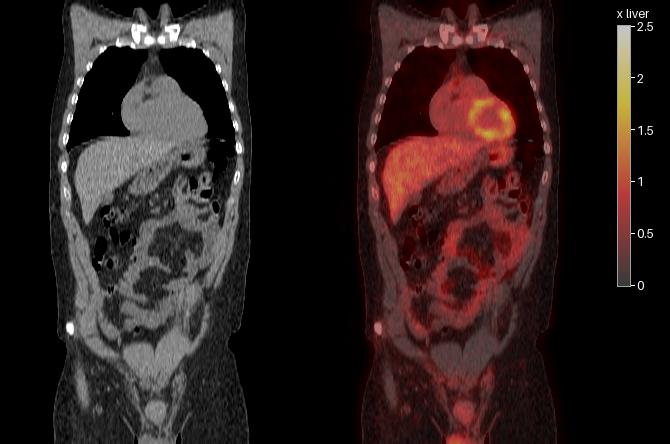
PET/CT with FDG, coronal reformat; CT on the left, PET fused with CT on the right.
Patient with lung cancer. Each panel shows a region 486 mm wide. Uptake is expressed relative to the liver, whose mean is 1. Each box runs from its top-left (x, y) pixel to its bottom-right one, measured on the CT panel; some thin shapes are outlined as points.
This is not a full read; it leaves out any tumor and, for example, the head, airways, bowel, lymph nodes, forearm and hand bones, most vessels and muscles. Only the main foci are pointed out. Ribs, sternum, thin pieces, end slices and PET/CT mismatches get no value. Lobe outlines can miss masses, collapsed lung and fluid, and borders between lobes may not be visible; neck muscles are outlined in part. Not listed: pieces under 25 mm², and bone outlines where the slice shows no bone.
The plane lies in the front part of the trunk.
[{"structure": "gallbladder", "location": "(100, 191) to (113, 202)", "uptake": "mean uptake 0.4 times the liver's"}, {"structure": "liver", "location": "(74, 138) to (176, 224)", "uptake": "mean uptake on this slice 0.9 times the whole liver's mean"}, {"structure": "right middle lobe", "location": "(67, 91) to (129, 146)", "uptake": "mean uptake 0.2 times the liver's"}, {"structure": "left upper lobe", "location": "(160, 47) to (233, 140)", "uptake": "mean uptake 0.2 times the liver's"}, {"structure": "right upper lobe", "location": "(79, 47) to (146, 99)", "uptake": "mean uptake 0.2 times the liver's"}, {"structure": "stomach", "location": "outline (184, 144) (199, 144) (200, 147) (203, 147) (206, 150) (203, 162) (197, 165) (196, 168) (173, 165) (165, 177) (156, 184) (154, 190) (150, 190) (149, 193) (138, 193) (135, 196) (133, 193) (133, 181) (140, 172) (156, 163) (157, 159) (162, 159) (166, 153) (172, 153) (173, 150) (176, 150) (177, 147) (183, 147)", "uptake": "mean uptake 0.7 times the liver's"}, {"structure": "myocardium", "location": "(160, 97) to (207, 140)", "uptake": "mean uptake 1.3 times the liver's"}, {"structure": "right atrium", "location": "(120, 84) to (143, 130)", "uptake": "mean uptake 0.7 times the liver's"}, {"structure": "left ventricle", "location": "(171, 103) to (202, 137)", "uptake": "mean uptake 0.9 times the liver's"}, {"structure": "right ventricle", "location": "(140, 81) to (181, 140)", "uptake": "mean uptake 0.7 times the liver's"}, {"structure": "pulmonary artery", "location": "(158, 75) to (175, 83)"}, {"structure": "right ilium", "location": "(67, 325) to (72, 334)"}, {"structure": "left clavicle", "location": "(165, 25) to (178, 43)", "uptake": "mean uptake 0.5 times the liver's"}, {"structure": "right clavicle", "location": "(131, 25) to (145, 43)", "uptake": "mean uptake 0.5 times the liver's"}, {"structure": "sternum", "location": "(144, 34) to (154, 46) and (157, 34) to (165, 43)"}, {"structure": "right ribs", "location": "(100, 47) to (105, 52) and (87, 63) to (91, 71) and (78, 78) to (83, 87) and (72, 94) to (77, 102) and (67, 116) to (72, 124) and (63, 134) to (67, 143) and (62, 163) to (66, 171) and (64, 188) to (69, 196)"}, {"structure": "left ribs", "location": "(203, 50) to (208, 55) and (215, 66) to (219, 71) and (222, 81) to (227, 90) and (229, 103) to (233, 112) and (233, 122) to (237, 130) and (236, 144) to (241, 152) and (234, 172) to (239, 183)"}]